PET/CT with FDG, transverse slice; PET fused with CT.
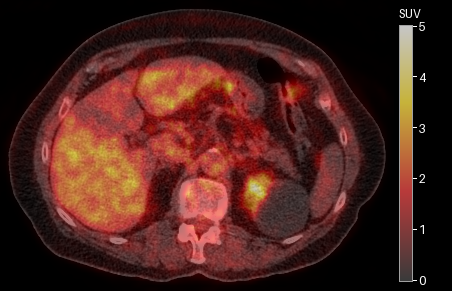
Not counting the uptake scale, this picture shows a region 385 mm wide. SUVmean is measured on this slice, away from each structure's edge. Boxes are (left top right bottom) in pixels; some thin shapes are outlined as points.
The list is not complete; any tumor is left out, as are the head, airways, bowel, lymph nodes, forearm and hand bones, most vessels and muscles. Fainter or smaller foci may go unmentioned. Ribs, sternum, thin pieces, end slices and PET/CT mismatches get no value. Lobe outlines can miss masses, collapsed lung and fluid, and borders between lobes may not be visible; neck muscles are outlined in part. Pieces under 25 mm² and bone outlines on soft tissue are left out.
The slice passes through the abdomen.
[{"structure": "left adrenal gland", "location": "(233 149 256 159)"}, {"structure": "right adrenal gland", "location": "(154 163 173 173)"}, {"structure": "left kidney", "location": "(245 175 299 222)"}, {"structure": "liver", "location": "(51 71 158 231) and (137 55 224 114)", "uptake": "SUVmean 2.2"}, {"structure": "pancreas", "location": "outline 263,134 267,135 265,140 268,146 282,146 289,152 290,162 298,176 291,176 275,160 268,160 260,154 262,148 256,144 256,140 261,140", "uptake": "SUVmean 0.8"}, {"structure": "spleen", "location": "(310 143 342 216)"}, {"structure": "stomach", "location": "(225 72 264 119)", "uptake": "SUVmean 1.2"}, {"structure": "aorta", "location": "(199 149 225 174)", "uptake": "SUVmean 1.9"}, {"structure": "inferior vena cava", "location": "(159 146 188 162)", "uptake": "SUVmean 2.2"}, {"structure": "portal and splenic vein", "location": "(146 134 172 148) and (246 140 256 150)", "uptake": "SUVmean 1.8"}, {"structure": "left deep back muscles", "location": "(206 237 273 268)", "uptake": "SUVmean 0.9"}, {"structure": "right deep back muscles", "location": "(125 232 188 265)", "uptake": "SUVmean 0.8"}, {"structure": "vertebrae (parts of two levels)", "location": "(179 178 227 244) and (177 223 193 241) and (183 230 213 262)", "uptake": "SUVmean 2.0"}, {"structure": "right ribs", "location": "(60 98 70 116) and (42 141 47 160) and (57 208 73 225) and (109 238 125 243)"}, {"structure": "left ribs", "location": "(322 101 330 108) and (340 129 345 144) and (334 191 345 210) and (283 235 301 243)"}]
Increased uptake in or close to the left kidney lies at (250 184 261 194); peak SUV 4.7 in this picture.